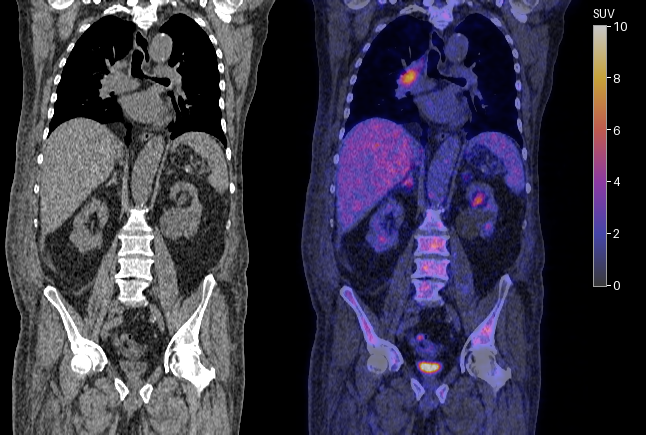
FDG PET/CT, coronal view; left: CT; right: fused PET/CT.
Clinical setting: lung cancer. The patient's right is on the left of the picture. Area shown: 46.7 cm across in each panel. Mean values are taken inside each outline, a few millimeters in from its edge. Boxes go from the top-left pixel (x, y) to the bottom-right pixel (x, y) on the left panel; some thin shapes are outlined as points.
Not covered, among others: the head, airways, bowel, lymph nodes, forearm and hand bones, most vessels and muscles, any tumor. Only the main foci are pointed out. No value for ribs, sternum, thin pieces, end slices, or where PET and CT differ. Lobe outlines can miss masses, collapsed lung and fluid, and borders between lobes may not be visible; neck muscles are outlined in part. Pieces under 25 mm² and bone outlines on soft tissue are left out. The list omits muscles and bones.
The plane lies in the middle of the trunk.
Anatomy and uptake:
- Right adrenal: (105, 172) to (115, 185)
- Bladder: (119, 360) to (147, 374); peak above the display maximum of SUV 10
- Left kidney: (169, 180) to (201, 237); mean SUV 1.2
- Right kidney: (69, 199) to (108, 252); mean SUV 2.1
- Liver: (40, 118) to (115, 231); mean SUV 3.1
- Lower lobe of the left lung: (168, 79) to (226, 147); mean SUV 0.5
- Lower lobe of the right lung: (49, 84) to (120, 132) and (126, 135) to (128, 143); mean SUV 0.5
- Middle lobe of the right lung: (77, 84) to (100, 95)
- Upper lobe of the left lung: (160, 15) to (218, 83); mean SUV 0.5
- Upper lobe of the right lung: (59, 17) to (133, 85); mean SUV 0.5
- Spleen: outline (184, 133) (205, 133) (221, 148) (223, 160) (226, 163) (226, 173) (228, 174) (228, 185) (225, 190) (220, 192) (210, 185) (208, 174) (212, 167) (208, 164) (205, 156) (199, 155) (192, 147) (182, 141) (173, 147) (173, 142); mean SUV 2.5
- Stomach with its contents: (171, 148) to (174, 151)
- Left atrium: (124, 90) to (161, 121); mean SUV 1.6
- Aorta: (131, 137) to (162, 205) and (151, 34) to (171, 61); mean SUV 1.7
- Right iliac artery: (109, 317) to (120, 325)
- Left iliac vein: (149, 304) to (164, 331); mean SUV 1.0
- Right iliac vein: outline (113, 298) (114, 298) (114, 299) (115, 300) (117, 300) (117, 308) (116, 308) (115, 309) (115, 312) (114, 312) (113, 313) (112, 316) (111, 316) (109, 319) (109, 321) (108, 322) (108, 335) (107, 335) (106, 336) (106, 338) (102, 338) (102, 337) (101, 336) (101, 330) (102, 329) (102, 326) (103, 326) (104, 325) (104, 322) (106, 322) (109, 320) (109, 304) (110, 303) (111, 300) (112, 300) (113, 299); mean SUV 1.2
- IVC: (116, 141) to (122, 156)
- Pulmonary artery: (109, 75) to (136, 89) and (155, 67) to (181, 83); mean SUV 1.5
On PET there is increased uptake at (177, 197) to (185, 203), in or next to the left kidney (SUV up to 6.6 here).
A focus of increased uptake lies in the chest, right of the midline, next to the pulmonary artery, at (105, 69) to (120, 83); SUV up to 8.0 here.